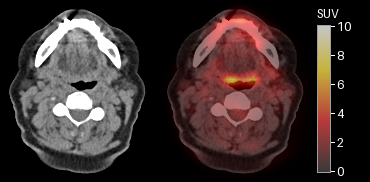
PET/CT with FDG, axial slice; left: CT; right: fused PET/CT.
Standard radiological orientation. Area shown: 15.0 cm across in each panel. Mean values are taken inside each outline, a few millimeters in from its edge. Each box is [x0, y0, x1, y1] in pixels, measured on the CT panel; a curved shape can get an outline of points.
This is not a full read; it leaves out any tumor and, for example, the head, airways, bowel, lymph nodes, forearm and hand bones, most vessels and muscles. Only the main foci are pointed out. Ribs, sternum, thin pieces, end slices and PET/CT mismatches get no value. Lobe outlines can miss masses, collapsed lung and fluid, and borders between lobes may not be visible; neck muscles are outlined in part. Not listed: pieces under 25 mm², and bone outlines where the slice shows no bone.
Level of the middle cervical spine.
| Structure | Location |
|---|---|
| cervical vertebrae (parts of two levels) | [69, 91, 88, 107] and [67, 99, 77, 107] and [81, 100, 91, 109] and [53, 103, 82, 124] and [87, 108, 103, 119] |
Focal uptake at the level of the middle of the neck, near the midline, in front of the spine, at [63, 73, 102, 86]: SUV up to 7.1 here. Focal uptake at the level of the middle of the neck, over 4 cm in front of the spine, near the midline, at [57, 16, 99, 35]: SUV up to 4.7 here. A focus of increased uptake lies at the level of the middle of the neck, over 4 cm in front of the spine, at [79, 30, 102, 47]; SUV up to 3.9 here.